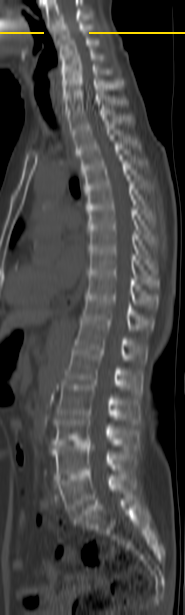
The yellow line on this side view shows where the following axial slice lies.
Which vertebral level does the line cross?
Level: C3.
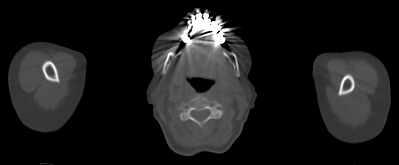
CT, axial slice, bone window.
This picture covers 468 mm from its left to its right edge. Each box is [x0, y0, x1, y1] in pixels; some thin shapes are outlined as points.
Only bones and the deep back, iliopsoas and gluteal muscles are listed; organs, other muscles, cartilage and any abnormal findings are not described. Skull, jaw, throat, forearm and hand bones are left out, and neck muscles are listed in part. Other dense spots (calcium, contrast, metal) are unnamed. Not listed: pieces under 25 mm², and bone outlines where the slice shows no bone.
Structures:
- C3: [179, 97, 222, 125]
- Left humerus: [339, 74, 354, 95]
- Right humerus: [42, 60, 59, 82]